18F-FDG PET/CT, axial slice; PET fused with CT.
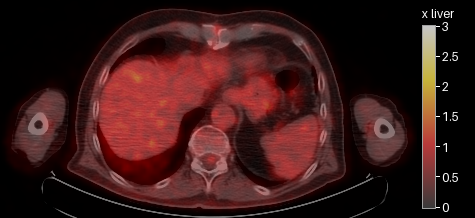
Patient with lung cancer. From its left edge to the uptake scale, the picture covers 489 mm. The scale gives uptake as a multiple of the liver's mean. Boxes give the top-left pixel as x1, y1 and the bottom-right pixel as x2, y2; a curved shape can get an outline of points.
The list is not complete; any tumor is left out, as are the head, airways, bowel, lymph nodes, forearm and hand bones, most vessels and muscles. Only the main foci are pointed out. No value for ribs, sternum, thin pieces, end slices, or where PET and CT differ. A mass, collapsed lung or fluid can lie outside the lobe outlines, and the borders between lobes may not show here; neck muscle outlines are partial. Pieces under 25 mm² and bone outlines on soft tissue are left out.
Level of the lung bases and upper abdomen.
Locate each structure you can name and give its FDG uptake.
The liver is at x1=99 y1=61 x2=207 y2=157, mean uptake on this slice 1.0 times the whole liver's mean. Left lower lobe at x1=245 y1=170 x2=273 y2=185. Right lower lobe, outline 195,109 202,109 203,114 190,130 179,166 170,175 154,183 137,183 113,170 105,160 98,130 106,154 110,158 117,158 116,162 123,171 132,170 134,165 140,164 149,168 151,164 148,159 158,160 160,155 177,146 183,120, mean uptake 0.5 times the liver's. Right middle lobe at outline 149,39 161,39 163,42 161,48 153,52 132,52 123,56 116,64 118,58 127,50. The spleen is at x1=260 y1=115 x2=317 y2=178, mean uptake 0.8 times the liver's. The stomach is at x1=237 y1=79 x2=273 y2=120, mean uptake 0.9 times the liver's. Right ventricle at x1=238 y1=53 x2=260 y2=65. Aorta, x1=212 y1=104 x2=235 y2=128, mean uptake 0.8 times the liver's. Inferior vena cava x1=178 y1=89 x2=202 y2=110: mean uptake 0.8 times the liver's. Left deep back muscles x1=213 y1=176 x2=254 y2=199: mean uptake 0.4 times the liver's. The right deep back muscles are at x1=162 y1=174 x2=202 y2=196, mean uptake 0.4 times the liver's. The left humerus is at x1=374 y1=118 x2=393 y2=138, mean uptake 0.2 times the liver's. Right humerus x1=28 y1=112 x2=47 y2=134: mean uptake 0.2 times the liver's. Sternum: x1=210 y1=40 x2=226 y2=48. The vertebrae (parts of two levels) are at x1=200 y1=126 x2=216 y2=128 and x1=192 y1=157 x2=200 y2=165 and x1=216 y1=157 x2=226 y2=167 and outline 193,166 207,171 216,168 224,169 223,172 213,177 209,188 207,188 206,180 192,168. The right ribs are at x1=120 y1=38 x2=136 y2=53 and x1=100 y1=67 x2=108 y2=84 and x1=93 y1=101 x2=98 y2=117 and x1=93 y1=135 x2=99 y2=151 and x1=110 y1=171 x2=129 y2=185 and x1=156 y1=179 x2=169 y2=188. Left ribs at x1=297 y1=42 x2=310 y2=58 and x1=318 y1=74 x2=323 y2=91 and x1=320 y1=103 x2=325 y2=117 and x1=320 y1=130 x2=326 y2=143 and x1=303 y1=163 x2=316 y2=178 and x1=254 y1=186 x2=269 y2=194.